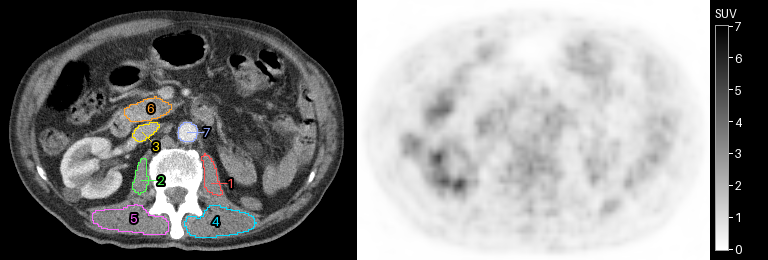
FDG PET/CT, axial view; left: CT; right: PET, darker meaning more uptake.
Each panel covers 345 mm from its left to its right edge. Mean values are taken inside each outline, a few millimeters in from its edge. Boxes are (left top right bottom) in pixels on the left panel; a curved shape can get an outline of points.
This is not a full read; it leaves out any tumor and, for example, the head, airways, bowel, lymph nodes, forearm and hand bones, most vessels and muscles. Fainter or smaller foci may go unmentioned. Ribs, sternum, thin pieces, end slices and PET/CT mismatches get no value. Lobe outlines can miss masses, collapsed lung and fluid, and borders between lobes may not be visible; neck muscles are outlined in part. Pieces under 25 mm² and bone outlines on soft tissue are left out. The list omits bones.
Abdominal level.
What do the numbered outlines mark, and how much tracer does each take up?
1: left psoas, SUVmean 0.8
2: right psoas, SUVmean 1.2
3: inferior vena cava, SUVmean 1.7
4: left deep back muscles, SUVmean 0.7
5: right deep back muscles, SUVmean 0.8
6: pancreas, SUVmean 1.7
7: aorta, SUVmean 1.9
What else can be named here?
Right kidney: (60 138 122 198); SUVmean 2.8
Stomach: (154 35 208 67) and (114 64 143 87); SUVmean 0.2
On PET there is increased uptake at (77 153 84 163), (83 179 91 183) and (97 180 106 188), in or next to the right kidney (highest among them: peak SUV 5.1 in this picture).